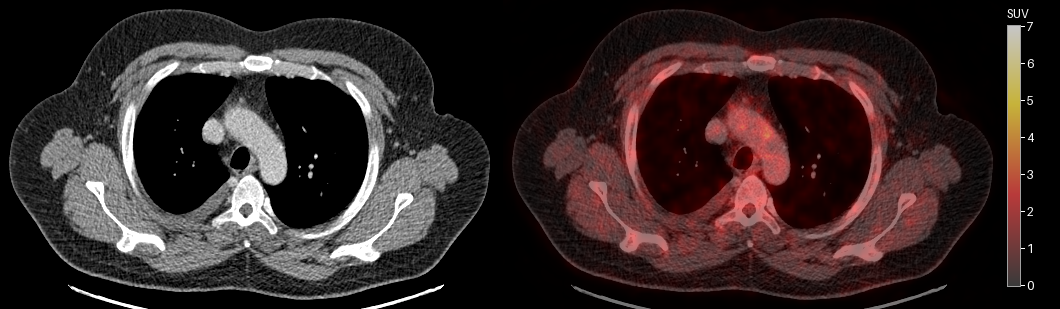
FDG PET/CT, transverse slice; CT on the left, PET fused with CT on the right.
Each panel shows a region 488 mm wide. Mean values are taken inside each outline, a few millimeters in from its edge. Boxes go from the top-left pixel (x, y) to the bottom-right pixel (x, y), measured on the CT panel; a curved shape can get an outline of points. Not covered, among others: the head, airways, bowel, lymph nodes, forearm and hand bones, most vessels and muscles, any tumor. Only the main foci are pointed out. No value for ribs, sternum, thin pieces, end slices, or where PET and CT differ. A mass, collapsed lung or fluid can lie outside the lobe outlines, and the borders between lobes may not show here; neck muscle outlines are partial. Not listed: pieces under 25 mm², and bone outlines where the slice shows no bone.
The slice passes through the chest.
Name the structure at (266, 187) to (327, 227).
Left lower lobe, SUVmean about 0.7.
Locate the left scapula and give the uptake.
Outline (401, 193) (410, 194) (412, 200) (372, 242) (371, 247) (377, 253) (374, 259) (332, 256) (337, 249) (362, 243) (382, 230) (392, 218) (396, 199); SUVmean about 1.4.
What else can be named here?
Left ribs: (311, 68) to (331, 81) and (348, 84) to (370, 113) and outline (372, 148) (377, 151) (376, 176) (362, 206) (347, 223) (333, 232) (313, 238) (301, 235) (330, 230) (345, 215) (363, 186) and (264, 199) to (271, 213)
Right ribs: (147, 64) to (177, 86) and (123, 107) to (134, 187)
Left upper lobe: (266, 77) to (367, 218); SUVmean about 0.5
Right scapula: outline (88, 182) (102, 184) (104, 204) (119, 222) (132, 231) (158, 237) (163, 248) (140, 242) (131, 250) (120, 249) (118, 243) (123, 232) (87, 187); SUVmean about 1.6
Sternum: (244, 55) to (273, 70)
Vertebra: outline (247, 176) (260, 184) (263, 192) (260, 209) (274, 222) (277, 228) (274, 234) (258, 220) (248, 224) (234, 220) (224, 221) (218, 226) (212, 224) (213, 219) (232, 208) (236, 185); SUVmean about 1.9
Right upper lobe: (134, 74) to (233, 213); SUVmean about 0.6
Left deep back muscles: (249, 225) to (280, 250); SUVmean about 0.9
Right deep back muscles: (204, 222) to (240, 249); SUVmean about 1.1
Aorta: (226, 108) to (287, 184); SUVmean about 1.9